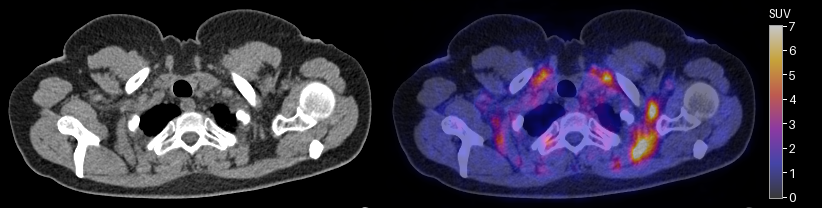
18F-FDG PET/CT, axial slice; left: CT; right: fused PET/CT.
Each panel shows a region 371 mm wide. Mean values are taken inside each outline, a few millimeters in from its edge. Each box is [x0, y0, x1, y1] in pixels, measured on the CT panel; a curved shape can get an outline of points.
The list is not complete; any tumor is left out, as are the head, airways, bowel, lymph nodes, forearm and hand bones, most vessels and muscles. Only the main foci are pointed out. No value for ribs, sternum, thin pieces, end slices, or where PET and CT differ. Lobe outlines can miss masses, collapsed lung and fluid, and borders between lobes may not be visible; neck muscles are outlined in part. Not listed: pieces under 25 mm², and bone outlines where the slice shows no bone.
The slice passes through the thoracic inlet.
On this slice:
- Upper lobe of the left lung: [217, 114, 233, 124]
- Upper lobe of the right lung: [140, 105, 178, 135]
- Left lobe of the thyroid: [186, 75, 197, 89]
- Right lobe of the thyroid: [166, 75, 185, 87]
- Left paraspinal muscles: [197, 146, 224, 168]; mean SUV 1.5
- Right paraspinal muscles: [159, 149, 187, 172]; mean SUV 1.3
- Left clavicle: [232, 73, 255, 105]
- Right clavicle: [125, 68, 149, 93]; mean SUV 1.1
- Left humerus: [297, 82, 334, 122]; mean SUV 0.5
- Left scapula: [272, 108, 316, 134] and [309, 140, 323, 157]; mean SUV 1.2
- Right scapula: outline 65,115 76,118 100,139 97,146 86,149 81,176 77,175 74,163 78,141 58,128 58,121; mean SUV 1.4
- Vertebrae (parts of two levels): [190, 112, 201, 118] and outline 188,114 184,120 198,117 204,130 226,147 200,144 191,153 177,145 161,155 156,153 157,145 170,139 176,133 180,117
- Right ribs: [130, 116, 138, 130] and [147, 123, 172, 150]
- Left ribs: [236, 111, 249, 122] and [208, 121, 235, 144]
A focus of increased uptake lies in the lower neck or upper chest, left of the midline, at [247, 129, 272, 162]; peak above the display maximum of SUV 7. Focal uptake in the lower neck or upper chest, left of the midline, next to the left scapula, at [262, 101, 274, 123]: peak above the display maximum of SUV 7. There is a focus of increased uptake in the lower neck or upper chest, left of the midline (peak above the display maximum of SUV 7), at [216, 72, 228, 85]. There is a focus of increased uptake in the lower neck or upper chest, right of the midline (SUV up to 5.9 here), at [150, 69, 163, 83]. There is a focus of increased uptake in the lower neck or upper chest, right of the midline (SUV up to 4.2 here), at [113, 137, 118, 142].